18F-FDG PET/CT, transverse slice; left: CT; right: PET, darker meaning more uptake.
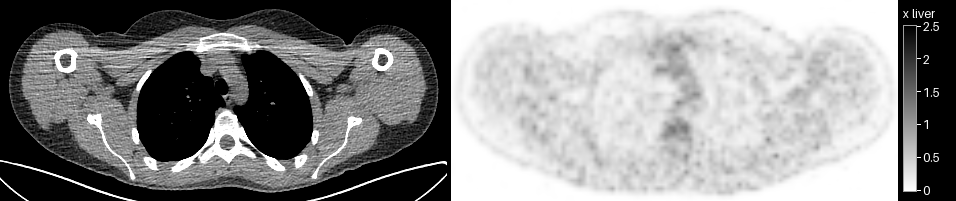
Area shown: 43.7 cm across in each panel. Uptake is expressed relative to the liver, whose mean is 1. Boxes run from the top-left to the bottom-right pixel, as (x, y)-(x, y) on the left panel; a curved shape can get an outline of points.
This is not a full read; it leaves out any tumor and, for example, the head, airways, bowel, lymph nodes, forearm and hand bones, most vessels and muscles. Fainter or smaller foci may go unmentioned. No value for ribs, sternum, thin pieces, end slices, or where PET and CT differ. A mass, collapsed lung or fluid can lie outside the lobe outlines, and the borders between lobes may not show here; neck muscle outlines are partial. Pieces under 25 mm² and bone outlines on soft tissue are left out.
The slice passes through the chest.
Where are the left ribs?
At (300, 75)-(312, 94) and (240, 128)-(250, 143) and (313, 131)-(318, 143) and (296, 155)-(305, 167) and (264, 155)-(284, 171).
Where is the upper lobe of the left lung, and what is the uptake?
At (234, 53)-(311, 147); about 0.3 x liver.
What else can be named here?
Left humerus: (372, 48)-(393, 70); about 0.4 x liver
Right paraspinal muscles: (196, 157)-(225, 174); about 0.5 x liver
Vertebrae (parts of two levels): (219, 111)-(235, 117) and outline (234, 118) (238, 123) (239, 142) (255, 157) (237, 153) (228, 162) (213, 154) (205, 162) (200, 162) (200, 157) (216, 142) (216, 121) (232, 123)
Lower lobe of the left lung: (257, 145)-(302, 158)
Right humerus: (54, 49)-(76, 72); about 0.4 x liver
Left paraspinal muscles: (233, 157)-(258, 174); about 0.5 x liver
Right scapula: outline (90, 114) (100, 115) (101, 128) (108, 146) (126, 162) (133, 177) (130, 176) (129, 169) (125, 163) (105, 145) (100, 130) (88, 121) (87, 118)
Upper lobe of the right lung: (138, 53)-(225, 159); about 0.3 x liver
Right ribs: (137, 71)-(150, 90) and (132, 129)-(138, 142) and (173, 130)-(213, 171) and (145, 157)-(156, 170)
Sternum: (197, 33)-(248, 51)
Left scapula: (313, 116)-(361, 177)